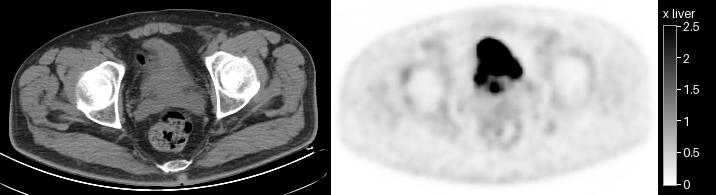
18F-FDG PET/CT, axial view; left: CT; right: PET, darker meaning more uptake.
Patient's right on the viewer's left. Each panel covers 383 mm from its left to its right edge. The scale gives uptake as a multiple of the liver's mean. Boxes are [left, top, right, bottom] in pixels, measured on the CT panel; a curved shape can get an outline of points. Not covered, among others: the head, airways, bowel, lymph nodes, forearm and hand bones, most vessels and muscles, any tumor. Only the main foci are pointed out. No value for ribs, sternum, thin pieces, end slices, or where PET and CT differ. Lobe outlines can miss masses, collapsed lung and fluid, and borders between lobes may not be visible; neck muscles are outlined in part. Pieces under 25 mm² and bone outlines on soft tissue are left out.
Pelvis.
On this slice:
- Urinary bladder: [142, 39, 183, 94] and [183, 76, 189, 84]; peak above 2.5 times the liver's mean, the top of the scale
- Left external iliac or femoral artery: [217, 33, 226, 41]
- Right external iliac or femoral artery: [91, 43, 100, 51]
- Left external iliac or femoral vein: [207, 40, 217, 53]
- Right external iliac or femoral vein: [102, 49, 113, 58]
- Left gluteus maximus: [201, 115, 301, 165]; mean uptake 0.2 times the liver's
- Right gluteus maximus: [37, 131, 149, 173]; mean uptake 0.2 times the liver's
- Left gluteus medius: [268, 73, 300, 117]
- Right gluteus medius: [20, 87, 59, 128]; mean uptake 0.3 times the liver's
- Left gluteus minimus: outline 277,63 280,63 283,68 279,84 274,93 264,103 258,105 257,100; mean uptake 0.4 times the liver's
- Right gluteus minimus: [47, 83, 79, 118]
- Left iliopsoas: [221, 33, 265, 54]; mean uptake 0.3 times the liver's
- Right iliopsoas: [56, 48, 102, 66]; mean uptake 0.3 times the liver's
- Left ilium and acetabulum: [205, 52, 259, 118]; mean uptake 0.4 times the liver's
- Right ilium and acetabulum: [79, 61, 123, 128]; mean uptake 0.5 times the liver's
- Coccyx or lowest sacrum: [160, 160, 190, 171]
- Left femur: [221, 60, 258, 94]; mean uptake 0.1 times the liver's
- Right femur: [75, 73, 111, 107]; mean uptake 0.2 times the liver's